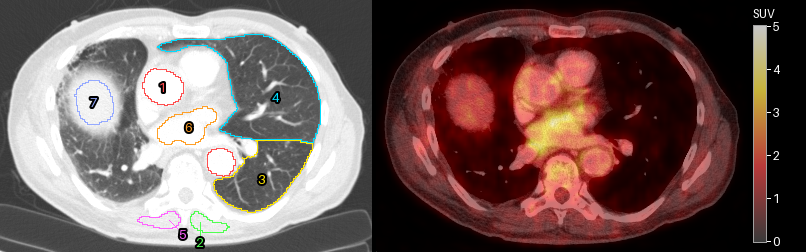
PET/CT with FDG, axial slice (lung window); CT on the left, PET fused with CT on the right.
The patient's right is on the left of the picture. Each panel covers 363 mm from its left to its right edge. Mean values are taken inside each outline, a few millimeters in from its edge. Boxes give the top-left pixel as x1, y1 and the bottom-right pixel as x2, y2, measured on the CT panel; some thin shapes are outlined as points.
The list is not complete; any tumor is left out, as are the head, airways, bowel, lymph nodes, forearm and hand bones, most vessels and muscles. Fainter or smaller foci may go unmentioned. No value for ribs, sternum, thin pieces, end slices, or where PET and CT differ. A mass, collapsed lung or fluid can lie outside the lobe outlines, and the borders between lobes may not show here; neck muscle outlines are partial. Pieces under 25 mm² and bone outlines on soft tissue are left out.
Lower chest and upper abdomen.
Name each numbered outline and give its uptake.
1: aorta, mean SUV 1.9
2: left paraspinal muscles, mean SUV 1.0
3: lower lobe of the left lung, mean SUV 0.5
4: upper lobe of the left lung, mean SUV 0.4
5: right paraspinal muscles, mean SUV 1.1
6: left atrium, mean SUV 3.1
7: liver
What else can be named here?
Lower lobe of the right lung: x1=59 y1=112 x2=163 y2=202; mean SUV 0.8
Middle lobe of the right lung: x1=94 y1=68 x2=138 y2=119 and x1=56 y1=74 x2=69 y2=119
Upper lobe of the right lung: x1=68 y1=39 x2=147 y2=105; mean SUV 0.5
Pulmonary trunk: x1=181 y1=54 x2=216 y2=85; mean SUV 1.8
Left scapula: x1=306 y1=153 x2=334 y2=189
Right scapula: outline 37,137 41,138 47,145 59,170 57,174 52,171 41,154 36,141
Sternum: x1=172 y1=24 x2=209 y2=37
Vertebrae (parts of two levels): x1=150 y1=156 x2=220 y2=219 and x1=179 y1=209 x2=189 y2=221; mean SUV 2.3
Right ribs: x1=97 y1=29 x2=120 y2=41 and x1=57 y1=46 x2=75 y2=68 and x1=47 y1=88 x2=53 y2=108 and x1=51 y1=126 x2=61 y2=158 and x1=73 y1=177 x2=110 y2=210 and x1=160 y1=181 x2=167 y2=194 and x1=145 y1=197 x2=159 y2=208
Left ribs: x1=299 y1=52 x2=318 y2=79 and x1=321 y1=103 x2=327 y2=124 and x1=307 y1=145 x2=320 y2=173 and outline 206,184 214,198 238,216 260,214 282,200 286,201 269,218 241,221 221,214 204,194